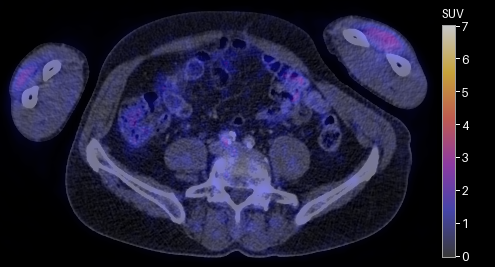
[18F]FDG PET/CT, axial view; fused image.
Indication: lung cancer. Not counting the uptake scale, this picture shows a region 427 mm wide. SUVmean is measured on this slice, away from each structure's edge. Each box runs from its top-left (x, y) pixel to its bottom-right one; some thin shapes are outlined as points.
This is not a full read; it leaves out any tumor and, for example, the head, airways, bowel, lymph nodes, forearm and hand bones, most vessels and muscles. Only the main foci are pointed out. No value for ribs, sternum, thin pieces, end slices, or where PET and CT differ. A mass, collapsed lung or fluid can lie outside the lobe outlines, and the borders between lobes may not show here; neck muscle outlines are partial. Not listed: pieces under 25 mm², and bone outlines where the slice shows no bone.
Lower abdomen, at the iliac crests.
Left common iliac artery: (244, 135) to (254, 146). The right common iliac artery is at (218, 130) to (234, 143). Left common iliac vein: (224, 142) to (242, 148). The right common iliac vein is at (209, 141) to (223, 154). Left paraspinal muscles, (244, 213) to (290, 248), mean SUV 0.7. Right paraspinal muscles (187, 204) to (231, 246): mean SUV 0.6. Left gluteus medius at (337, 192) to (356, 206). Right gluteus medius outline (101, 175) (122, 182) (159, 206) (165, 215) (152, 217) (130, 205) (101, 183): mean SUV 0.6. The left psoas muscle is at (269, 136) to (308, 178), mean SUV 0.6. Right psoas muscle, (166, 138) to (205, 174), mean SUV 0.7. Right iliacus muscle: (143, 176) to (160, 186). Left iliac bone outline (374, 146) (379, 152) (374, 174) (297, 225) (295, 216) (301, 207) (350, 179) (368, 160): mean SUV 0.6. The right iliac bone is at outline (90, 138) (97, 139) (106, 157) (123, 172) (155, 189) (173, 193) (182, 206) (183, 222) (174, 222) (165, 209) (130, 188) (117, 175) (100, 168) (95, 171) (86, 158), mean SUV 0.6. The vertebra is at outline (220, 158) (234, 158) (240, 164) (253, 162) (262, 166) (270, 178) (268, 183) (275, 190) (294, 195) (296, 203) (271, 200) (264, 209) (254, 200) (239, 210) (237, 220) (235, 210) (225, 198) (209, 202) (205, 195) (186, 195) (191, 187) (199, 186) (209, 178), mean SUV 0.9.